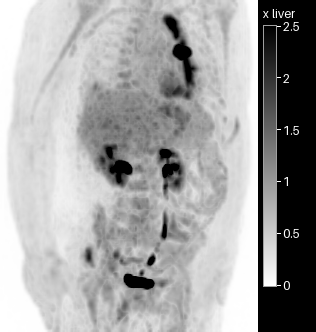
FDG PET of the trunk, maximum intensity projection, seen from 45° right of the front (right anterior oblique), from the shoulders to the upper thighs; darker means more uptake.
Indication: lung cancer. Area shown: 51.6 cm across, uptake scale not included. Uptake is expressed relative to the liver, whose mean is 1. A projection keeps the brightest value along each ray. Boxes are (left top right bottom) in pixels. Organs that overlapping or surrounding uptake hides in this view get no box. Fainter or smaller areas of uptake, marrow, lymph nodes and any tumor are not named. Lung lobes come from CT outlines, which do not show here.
| Structure | Location | Uptake |
|---|---|---|
| heart | (128 56 204 102) | peak uptake 2.1 times the liver's mean |
| liver | (77 85 190 180) | projected value about 1.1 x the liver's mean |
| right kidney | (91 136 134 192) | peak over 2.5 x liver, where the scale ends |
| left kidney | (150 141 188 197) | peak over 2.5 x liver, where the scale ends |
| urinary bladder | (121 274 161 290) | peak over 2.5 x liver, where the scale ends |
Focal uptake in the left lung field, in or next to the left upper lobe, at (171 43 193 61): peak over 2.5 x liver, where the scale ends. There is a focus of increased uptake over the sternum (peak over 2.5 x liver, where the scale ends), at (161 14 183 40). An area of increased uptake lies over the sternum, covering (181 58 197 87); peak over 2.5 x liver, where the scale ends.
Further increased uptake at (160 219 167 240) and (146 254 155 265) (brightest of these: peak over 2.5 x liver, where the scale ends) lies outside the named organs, though on this projection it may overlap them.